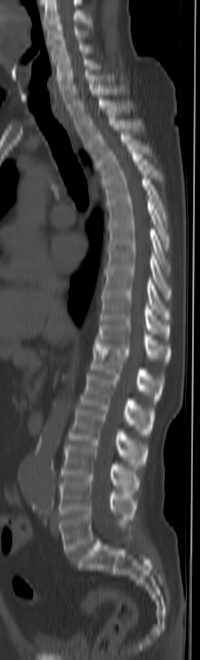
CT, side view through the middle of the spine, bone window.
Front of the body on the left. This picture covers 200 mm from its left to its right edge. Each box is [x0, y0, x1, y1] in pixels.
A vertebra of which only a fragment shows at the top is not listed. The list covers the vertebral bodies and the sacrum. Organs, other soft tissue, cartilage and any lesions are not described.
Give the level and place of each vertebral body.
Vertebral levels from the top down:
- C2: [43, 0, 60, 29] (cut by the top edge)
- C3: [47, 28, 62, 41]
- C4: [51, 45, 67, 59]
- C5: [56, 60, 70, 74]
- C6: [60, 75, 73, 89]
- C7: [63, 90, 79, 105]
- T1: [71, 108, 89, 125]
- T2: [81, 128, 98, 145]
- T3: [90, 145, 111, 161]
- T4: [101, 160, 123, 181]
- T5: [105, 180, 128, 204]
- T6: [109, 205, 132, 224]
- T7: [109, 225, 134, 244]
- T8: [109, 245, 135, 269]
- T9: [104, 273, 133, 294]
- T10: [102, 298, 130, 324]
- T11: [95, 325, 129, 349]
- T12: [88, 350, 125, 379]
- L1: [81, 380, 115, 409]
- L2: [69, 410, 104, 444]
- L3: [61, 445, 96, 479]
- L4: [60, 480, 91, 514]
- L5: [60, 519, 91, 550]
- Sacrum and coccyx: [78, 540, 165, 649]